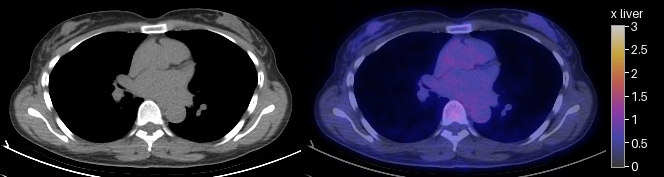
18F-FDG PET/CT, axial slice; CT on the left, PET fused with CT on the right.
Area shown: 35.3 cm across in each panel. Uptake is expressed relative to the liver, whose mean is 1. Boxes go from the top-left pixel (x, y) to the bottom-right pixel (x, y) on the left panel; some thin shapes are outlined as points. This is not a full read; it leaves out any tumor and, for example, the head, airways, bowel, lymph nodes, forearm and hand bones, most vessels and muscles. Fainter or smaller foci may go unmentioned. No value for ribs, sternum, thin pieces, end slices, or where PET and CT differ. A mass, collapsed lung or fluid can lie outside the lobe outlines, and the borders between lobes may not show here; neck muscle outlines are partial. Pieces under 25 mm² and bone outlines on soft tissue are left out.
Thoracic level.
[{"structure": "left lower lobe", "location": "(170, 96) to (247, 141)", "uptake": "mean uptake 0.3 times the liver's"}, {"structure": "right lower lobe", "location": "(51, 91) to (142, 141)", "uptake": "mean uptake 0.3 times the liver's"}, {"structure": "right middle lobe", "location": "(57, 64) to (128, 96)", "uptake": "mean uptake 0.2 times the liver's"}, {"structure": "left upper lobe", "location": "(166, 31) to (256, 105)", "uptake": "mean uptake 0.2 times the liver's"}, {"structure": "right upper lobe", "location": "outline (111, 32) (146, 35) (135, 46) (129, 66) (116, 68) (102, 64) (77, 63) (57, 76) (57, 84) (62, 90) (51, 91) (49, 78) (58, 60) (81, 42)", "uptake": "mean uptake 0.2 times the liver's"}, {"structure": "left atrium", "location": "(137, 72) to (178, 97)", "uptake": "mean uptake 0.7 times the liver's"}, {"structure": "aorta", "location": "(140, 45) to (164, 66) and (165, 104) to (185, 123)", "uptake": "mean uptake 0.7 times the liver's"}, {"structure": "main pulmonary artery", "location": "(164, 44) to (185, 63)"}, {"structure": "left deep back muscles", "location": "(154, 138) to (184, 155)", "uptake": "mean uptake 0.4 times the liver's"}, {"structure": "right deep back muscles", "location": "(119, 139) to (146, 156)", "uptake": "mean uptake 0.4 times the liver's"}, {"structure": "left scapula", "location": "(234, 105) to (273, 140)"}, {"structure": "right scapula", "location": "(28, 108) to (68, 141)"}, {"structure": "sternum", "location": "(142, 24) to (165, 33)"}, {"structure": "vertebra", "location": "(138, 101) to (161, 124) and (137, 132) to (162, 146)", "uptake": "mean uptake 0.9 times the liver's"}, {"structure": "right ribs", "location": "(70, 33) to (99, 50) and (49, 57) to (57, 68) and (42, 74) to (47, 87) and (44, 94) to (52, 109) and (57, 120) to (72, 139)"}, {"structure": "left ribs", "location": "(212, 30) to (234, 42) and (249, 53) to (257, 64) and (258, 73) to (262, 87) and (248, 97) to (256, 113) and (218, 122) to (242, 144)"}]